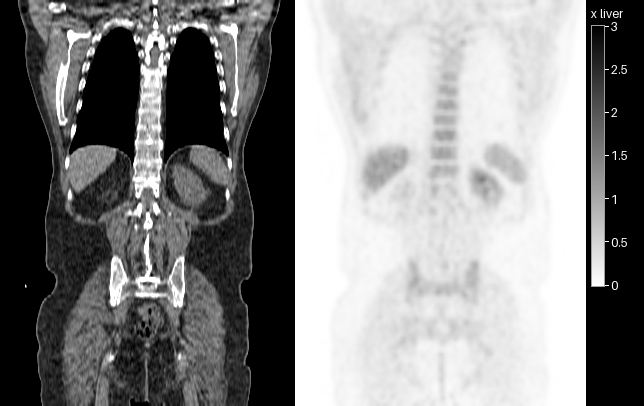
PET/CT with FDG, coronal view; left: CT; right: PET, darker meaning more uptake.
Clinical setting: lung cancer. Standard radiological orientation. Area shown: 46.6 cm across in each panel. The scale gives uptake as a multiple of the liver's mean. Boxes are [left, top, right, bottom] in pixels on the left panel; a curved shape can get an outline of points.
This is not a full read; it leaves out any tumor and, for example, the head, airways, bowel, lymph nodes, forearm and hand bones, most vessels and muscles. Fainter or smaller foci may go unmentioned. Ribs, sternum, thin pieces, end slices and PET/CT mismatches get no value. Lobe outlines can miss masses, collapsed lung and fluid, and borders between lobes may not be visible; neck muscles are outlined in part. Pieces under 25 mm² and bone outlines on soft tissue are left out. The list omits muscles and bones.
The plane lies in the back part of the trunk.
Left kidney, [173, 166, 205, 205], about 1.0 x liver. Liver, [69, 147, 116, 190], mean uptake on this slice 1.0 times the whole liver's mean. The lower lobe of the left lung is at [164, 44, 226, 158], about 0.1 x liver. The lower lobe of the right lung is at [70, 56, 138, 161], about 0.2 x liver. Upper lobe of the left lung [177, 28, 212, 58]: about 0.2 x liver. The upper lobe of the right lung is at [92, 28, 135, 71], about 0.2 x liver. The spleen is at [190, 147, 228, 183], about 0.7 x liver.